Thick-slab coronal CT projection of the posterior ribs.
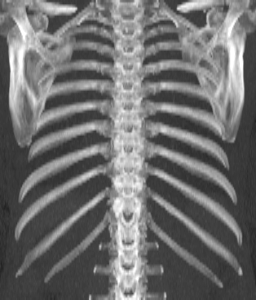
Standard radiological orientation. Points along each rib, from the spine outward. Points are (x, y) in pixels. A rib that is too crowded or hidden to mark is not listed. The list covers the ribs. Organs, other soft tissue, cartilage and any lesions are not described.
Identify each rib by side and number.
Right 1st rib: (97, 7)
Right 2nd rib: (98, 18) (57, 31)
Right 3rd rib: (99, 31)
Right 4th rib: (99, 47) (78, 45)
Right 5th rib: (99, 66) (78, 64)
Right 6th rib: (98, 85) (77, 85) (56, 89)
Right 7th rib: (98, 105) (77, 106) (56, 114)
Right 8th rib: (98, 126) (78, 130) (57, 138)
Right 9th rib: (99, 149) (78, 155) (57, 165)
Right 10th rib: (99, 169) (78, 180) (56, 192)
Right 11th rib: (98, 197) (77, 214) (56, 233)
Right 12th rib: (98, 229) (77, 250) (57, 266)
Left 1st rib: (156, 7)
Left 2nd rib: (156, 17)
Left 3rd rib: (157, 30)
Left 4th rib: (157, 47) (178, 46)
Left 5th rib: (157, 66) (178, 64)
Left 6th rib: (156, 87) (177, 86) (198, 91)
Left 7th rib: (156, 107) (177, 109) (198, 116)
Left 8th rib: (157, 128) (178, 133) (199, 142)
Left 9th rib: (157, 150) (178, 158) (199, 168)
Left 10th rib: (157, 172) (178, 183) (198, 196)
Left 11th rib: (156, 197) (177, 213) (198, 230)
Left 12th rib: (156, 229) (177, 248) (198, 264)